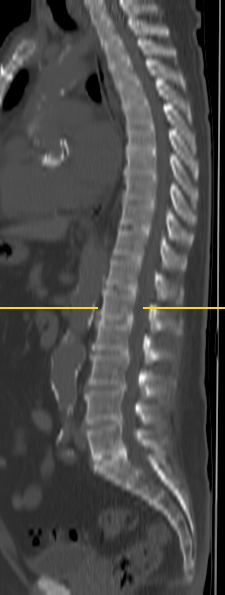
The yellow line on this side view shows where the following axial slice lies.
The line crosses the L1 vertebral body.
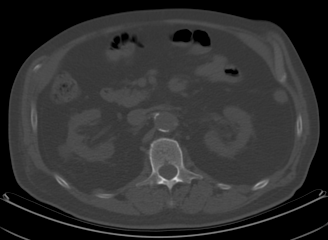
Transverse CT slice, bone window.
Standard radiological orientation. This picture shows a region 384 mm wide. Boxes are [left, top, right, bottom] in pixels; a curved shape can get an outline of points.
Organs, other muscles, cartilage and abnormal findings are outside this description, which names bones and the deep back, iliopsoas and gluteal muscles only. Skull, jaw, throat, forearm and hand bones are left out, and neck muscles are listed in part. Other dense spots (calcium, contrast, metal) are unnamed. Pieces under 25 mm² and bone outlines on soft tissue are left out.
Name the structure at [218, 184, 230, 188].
Left rib 12.
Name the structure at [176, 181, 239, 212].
Left paraspinal muscles.
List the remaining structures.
L1: [139, 138, 201, 188]
Right psoas muscle: [144, 166, 147, 171]
Right rib 11: [54, 174, 68, 188]
Right paraspinal muscles: [106, 189, 166, 212]
Right rib 12: [96, 194, 117, 197]
Left rib 10: [297, 115, 301, 135]
Right rib 10: [31, 106, 36, 129]
Left rib 11: [252, 179, 268, 190]